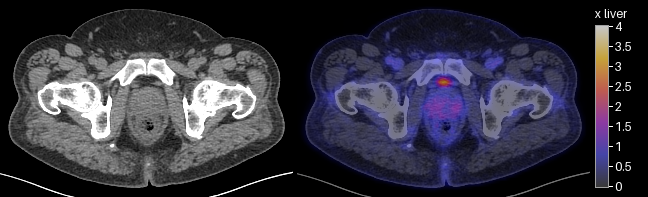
18F-FDG PET/CT, axial view; left: CT; right: fused PET/CT.
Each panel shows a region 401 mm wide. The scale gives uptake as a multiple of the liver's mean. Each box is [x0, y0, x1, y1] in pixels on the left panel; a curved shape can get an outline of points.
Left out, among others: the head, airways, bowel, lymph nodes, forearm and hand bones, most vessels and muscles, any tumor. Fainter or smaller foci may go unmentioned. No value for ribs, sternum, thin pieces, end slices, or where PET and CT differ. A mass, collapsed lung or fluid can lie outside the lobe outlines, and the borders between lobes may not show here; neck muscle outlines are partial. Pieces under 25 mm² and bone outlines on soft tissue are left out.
The slice passes through the pelvis.
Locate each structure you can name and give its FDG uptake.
Outlined structures:
- Left femoral artery: [198, 57, 205, 64]
- Right femoral artery: [89, 56, 95, 64]
- Left femoral vein: [188, 58, 199, 69]
- Right femoral vein: [95, 58, 106, 68]
- Left gluteus maximus: outline 259,113 267,118 268,123 267,131 259,137 190,167 180,170 170,168 168,160 173,153 185,146 199,143 220,128 245,122; about 0.2 x liver
- Right gluteus maximus: [29, 113, 131, 173]; about 0.2 x liver
- Left iliopsoas muscle: [209, 60, 229, 80]; about 0.2 x liver
- Right iliopsoas muscle: [69, 64, 86, 78]; about 0.2 x liver
- Left acetabulum and ischium: [183, 96, 214, 138]; about 0.2 x liver
- Left pubis: [148, 59, 173, 84]; about 0.5 x liver
- Right acetabulum and ischium: [82, 95, 111, 138]; about 0.2 x liver
- Right pubis: [111, 59, 145, 84]; about 0.5 x liver
- Left femur: [193, 80, 256, 118]; about 0.2 x liver
- Right femur: [37, 81, 100, 114]; about 0.2 x liver
There is increased uptake at [141, 79, 151, 85] (up to 3.0 x liver).